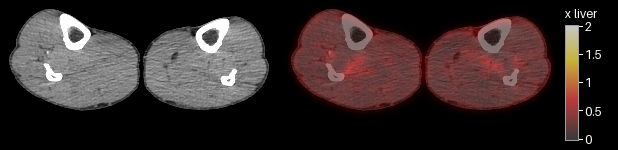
PET/CT with FDG, axial view; CT on the left, PET fused with CT on the right.
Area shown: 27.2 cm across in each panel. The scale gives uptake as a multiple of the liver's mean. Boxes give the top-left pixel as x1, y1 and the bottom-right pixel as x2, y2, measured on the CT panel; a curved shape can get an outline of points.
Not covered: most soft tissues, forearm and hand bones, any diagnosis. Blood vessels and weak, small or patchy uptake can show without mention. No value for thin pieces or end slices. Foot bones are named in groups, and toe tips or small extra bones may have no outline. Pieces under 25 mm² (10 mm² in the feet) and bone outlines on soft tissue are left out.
Lower legs.
Left fibula: x1=221 y1=69 x2=236 y2=85. The right fibula is at x1=44 y1=63 x2=61 y2=81. Left tibia, x1=196 y1=19 x2=229 y2=53, mean uptake 0.1 times the liver's. The right tibia is at x1=59 y1=14 x2=90 y2=50, mean uptake 0.1 times the liver's.